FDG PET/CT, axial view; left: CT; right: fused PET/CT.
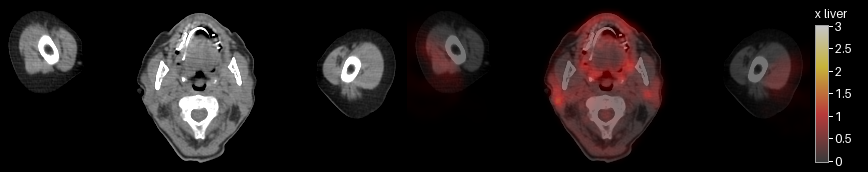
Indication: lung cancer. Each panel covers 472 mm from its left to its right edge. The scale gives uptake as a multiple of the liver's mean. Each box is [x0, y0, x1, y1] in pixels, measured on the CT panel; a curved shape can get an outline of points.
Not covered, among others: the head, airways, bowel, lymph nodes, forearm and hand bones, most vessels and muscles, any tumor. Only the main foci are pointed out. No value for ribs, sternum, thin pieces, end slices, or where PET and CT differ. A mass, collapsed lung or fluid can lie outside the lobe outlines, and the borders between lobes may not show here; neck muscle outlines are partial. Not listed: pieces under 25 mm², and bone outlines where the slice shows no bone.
Level of the upper cervical spine.
[{"structure": "left humerus", "location": "[342, 55, 360, 81]", "uptake": "mean uptake 0.0 times the liver's"}, {"structure": "right humerus", "location": "[38, 35, 57, 62]", "uptake": "mean uptake 0.0 times the liver's"}, {"structure": "cervical vertebra", "location": "[181, 95, 217, 138]", "uptake": "mean uptake 0.3 times the liver's"}]